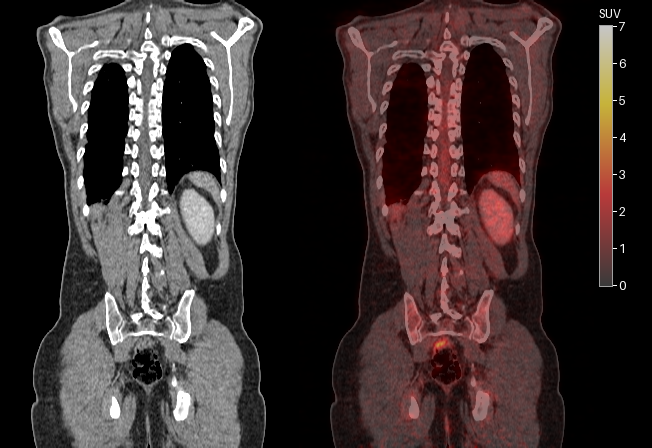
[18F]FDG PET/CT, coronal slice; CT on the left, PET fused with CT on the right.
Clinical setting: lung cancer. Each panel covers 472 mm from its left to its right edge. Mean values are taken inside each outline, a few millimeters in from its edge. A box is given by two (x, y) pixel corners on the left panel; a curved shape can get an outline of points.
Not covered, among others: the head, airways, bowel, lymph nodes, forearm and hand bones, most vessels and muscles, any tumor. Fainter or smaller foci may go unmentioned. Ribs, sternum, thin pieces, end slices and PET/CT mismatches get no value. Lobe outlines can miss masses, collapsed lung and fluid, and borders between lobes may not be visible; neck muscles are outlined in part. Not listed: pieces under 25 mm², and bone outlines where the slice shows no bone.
The plane lies in the back part of the trunk.
On this slice:
Left kidney: (180, 189)-(213, 243); mean SUV 1.9
Lower lobe of the left lung: (161, 62)-(219, 190); mean SUV 0.4
Lower lobe of the right lung: (84, 81)-(128, 201); mean SUV 0.5
Upper lobe of the left lung: (170, 45)-(204, 68); mean SUV 0.3
Upper lobe of the right lung: (95, 64)-(123, 83)
Spleen: (189, 172)-(218, 201); mean SUV 1.6
Left paraspinal muscles: (151, 229)-(188, 301) and (150, 11)-(169, 42); mean SUV 0.8
Right paraspinal muscles: (97, 214)-(140, 312) and (123, 17)-(144, 50); mean SUV 0.7
Left gluteus maximus: (169, 321)-(240, 447); mean SUV 0.6
Right gluteus maximus: (63, 311)-(132, 447); mean SUV 0.5
Left gluteus medius: (191, 296)-(208, 335); mean SUV 0.6
Right gluteus medius: (94, 302)-(102, 321)
Left iliac bone: (173, 289)-(193, 342); mean SUV 1.3
Left ischium: (173, 390)-(189, 421); mean SUV 0.8
Left pelvic bone: (172, 377)-(176, 385)
Right iliac bone: (105, 292)-(121, 344); mean SUV 1.4
Right ischium: (110, 397)-(118, 417); mean SUV 0.9
Sacrum: (119, 307)-(174, 340); mean SUV 1.0
Left scapula: outline (241, 17) (248, 17) (252, 21) (252, 27) (242, 33) (229, 49) (232, 100) (230, 119) (227, 123) (231, 100) (227, 51) (224, 45) (212, 34) (216, 34) (226, 41) (235, 33); mean SUV 0.8
Right scapula: outline (49, 28) (56, 28) (65, 48) (74, 52) (70, 58) (69, 81) (70, 95) (76, 105) (75, 110) (73, 110) (73, 105) (68, 95) (68, 56) (54, 44) and (78, 41)-(97, 51); mean SUV 0.8
Vertebrae (parts of 17 levels): (147, 13)-(148, 21) and (145, 28)-(150, 38) and (161, 36)-(168, 46) and (141, 41)-(157, 51) and (126, 51)-(146, 66) and (150, 52)-(163, 63) and (133, 64)-(142, 74) and (153, 64)-(158, 76) and (137, 81)-(140, 93) and (151, 82)-(157, 96) and (135, 97)-(142, 111) and (148, 99)-(156, 111) and (134, 114)-(141, 125) and (148, 116)-(156, 126) and (133, 129)-(138, 140) and (149, 131)-(155, 141) and (131, 144)-(137, 156) and (150, 146)-(157, 156) and (131, 163)-(138, 177) and (152, 163)-(157, 175) and (131, 180)-(141, 207) and (148, 182)-(158, 200) and (134, 201)-(169, 233) and (129, 202)-(135, 215) and (128, 225)-(132, 233) and (155, 225)-(160, 235) and (140, 234)-(156, 254) and (156, 247)-(161, 256) and (142, 257)-(147, 275) and (142, 277)-(148, 290) and (141, 292)-(148, 308); mean SUV 1.2
Right ribs: (94, 51)-(125, 59) and (122, 64)-(132, 70) and (88, 66)-(100, 74) and (127, 75)-(135, 87) and (84, 82)-(92, 95) and (129, 92)-(135, 104) and (82, 101)-(88, 113) and (129, 109)-(133, 119) and (80, 124)-(86, 138) and (128, 126)-(132, 136) and (125, 144)-(130, 153) and (77, 148)-(83, 160) and (122, 167)-(127, 175) and (78, 176)-(83, 186) and (84, 204)-(87, 215)
Left ribs: (170, 36)-(205, 50) and (164, 51)-(169, 59) and (204, 58)-(212, 68) and (159, 64)-(165, 74) and (209, 77)-(217, 89) and (157, 79)-(162, 91) and (213, 96)-(219, 108) and (157, 96)-(161, 108) and (156, 111)-(160, 121) and (213, 112)-(219, 126) and (156, 126)-(160, 136) and (214, 131)-(219, 147) and (158, 144)-(163, 156) and (220, 159)-(224, 171) and (159, 167)-(165, 175) and (220, 189)-(224, 200) and (216, 223)-(219, 233)